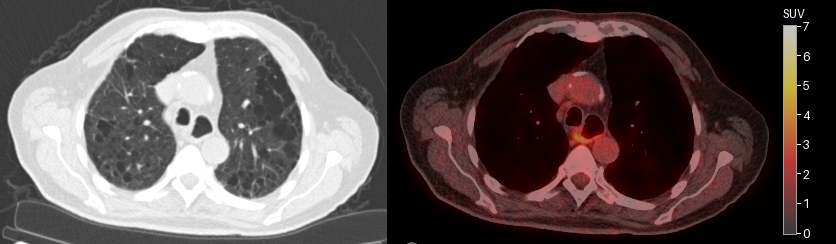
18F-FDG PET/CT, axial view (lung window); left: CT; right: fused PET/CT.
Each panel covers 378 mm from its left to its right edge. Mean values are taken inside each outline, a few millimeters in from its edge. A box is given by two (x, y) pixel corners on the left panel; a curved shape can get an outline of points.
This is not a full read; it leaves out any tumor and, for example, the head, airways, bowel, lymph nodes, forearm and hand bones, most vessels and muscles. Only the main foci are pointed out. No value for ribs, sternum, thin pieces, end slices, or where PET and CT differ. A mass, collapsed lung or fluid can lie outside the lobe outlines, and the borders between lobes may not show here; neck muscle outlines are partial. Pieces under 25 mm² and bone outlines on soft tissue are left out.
Thoracic level.
Left upper lobe, (214, 37)-(301, 198), SUVmean 0.4. Right upper lobe (83, 34)-(204, 190): SUVmean 0.4. Aorta, (177, 73)-(210, 104) and (202, 136)-(229, 162), SUVmean 1.7. Left deep back muscles (194, 197)-(222, 215): SUVmean 0.8. The right deep back muscles are at (153, 193)-(182, 212), SUVmean 0.9. Left scapula at outline (332, 151) (338, 153) (341, 158) (326, 170) (321, 180) (305, 195) (296, 197) (285, 205) (278, 220) (265, 223) (269, 215) (318, 181) (323, 173) (327, 156). The right scapula is at outline (48, 126) (58, 129) (59, 151) (63, 160) (82, 178) (102, 203) (104, 211) (86, 202) (88, 191) (83, 182) (72, 174) (60, 159) (56, 141) (44, 131). Sternum: (180, 22)-(214, 42). Vertebrae (parts of two levels): (173, 146)-(205, 173) and (194, 174)-(204, 189) and (173, 179)-(182, 187) and (176, 186)-(199, 204) and (206, 191)-(221, 202) and (156, 193)-(165, 198). Right ribs at (125, 26)-(148, 47) and (77, 108)-(84, 135) and (77, 146)-(87, 167) and outline (169, 168) (173, 172) (173, 177) (151, 199) (135, 198) (138, 194) (160, 183) (166, 177) and (94, 176)-(113, 193). Left ribs: (247, 29)-(256, 36) and (302, 105)-(309, 135) and (299, 151)-(307, 172) and outline (209, 168) (213, 180) (226, 192) (246, 202) (258, 203) (261, 207) (245, 209) (223, 201) (205, 180) and (279, 182)-(295, 198).